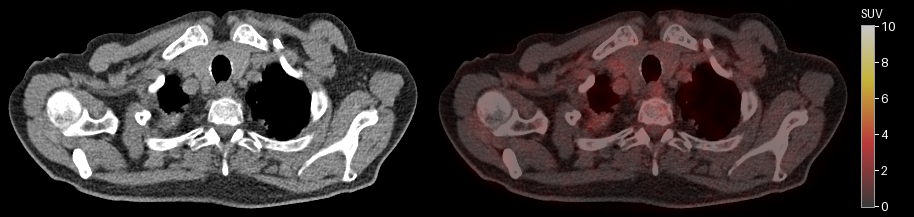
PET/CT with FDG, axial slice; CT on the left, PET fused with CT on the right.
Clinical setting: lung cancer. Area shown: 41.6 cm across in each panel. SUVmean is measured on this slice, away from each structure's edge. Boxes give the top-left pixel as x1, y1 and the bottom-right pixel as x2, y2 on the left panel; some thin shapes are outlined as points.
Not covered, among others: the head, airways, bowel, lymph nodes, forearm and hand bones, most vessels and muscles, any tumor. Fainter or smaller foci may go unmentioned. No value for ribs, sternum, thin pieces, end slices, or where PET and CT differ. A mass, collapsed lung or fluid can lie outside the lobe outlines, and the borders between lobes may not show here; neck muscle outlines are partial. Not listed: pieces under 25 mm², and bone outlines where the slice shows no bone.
The slice passes through the thoracic inlet.
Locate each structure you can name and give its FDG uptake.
[{"structure": "left upper lobe", "location": "x1=248 y1=66 x2=310 y2=138", "uptake": "SUVmean 0.5"}, {"structure": "right upper lobe", "location": "x1=158 y1=78 x2=187 y2=112"}, {"structure": "left thyroid lobe", "location": "x1=222 y1=45 x2=247 y2=81", "uptake": "SUVmean 1.1"}, {"structure": "right thyroid lobe", "location": "x1=195 y1=46 x2=221 y2=92", "uptake": "SUVmean 1.0"}, {"structure": "left deep back muscles", "location": "x1=229 y1=147 x2=259 y2=172", "uptake": "SUVmean 0.5"}, {"structure": "right deep back muscles", "location": "x1=186 y1=147 x2=217 y2=169", "uptake": "SUVmean 0.6"}, {"structure": "left clavicle", "location": "x1=234 y1=24 x2=267 y2=49", "uptake": "SUVmean 0.7"}, {"structure": "right clavicle", "location": "x1=162 y1=25 x2=207 y2=59", "uptake": "SUVmean 0.8"}, {"structure": "right humerus", "location": "x1=47 y1=91 x2=83 y2=131", "uptake": "SUVmean 0.5"}, {"structure": "left scapula", "location": "outline 371,110 376,111 377,120 364,127 358,135 349,165 354,178 343,178 346,158 341,151 309,162 314,154 343,137 360,112", "uptake": "SUVmean 0.7"}, {"structure": "right scapula", "location": "x1=62 y1=109 x2=117 y2=137 and x1=72 y1=148 x2=90 y2=177", "uptake": "SUVmean 0.7"}, {"structure": "vertebrae (parts of two levels)", "location": "x1=208 y1=98 x2=242 y2=125 and x1=192 y1=129 x2=219 y2=149 and x1=231 y1=129 x2=259 y2=151 and x1=223 y1=153 x2=227 y2=174", "uptake": "SUVmean 1.3"}, {"structure": "right ribs", "location": "x1=149 y1=76 x2=164 y2=91 and x1=135 y1=112 x2=150 y2=125 and outline 200,128 203,128 203,131 191,141 188,139 171,148 155,149 148,143 148,139 177,138"}, {"structure": "left ribs", "location": "x1=281 y1=58 x2=301 y2=77 and x1=311 y1=93 x2=325 y2=120 and x1=249 y1=133 x2=311 y2=151"}]